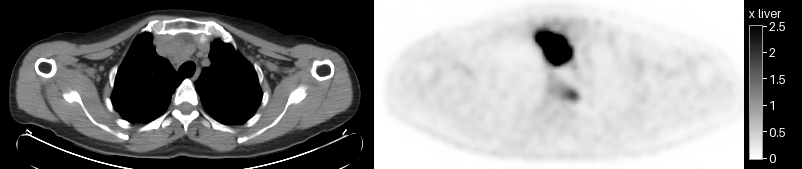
18F-FDG PET/CT, transverse slice; left: CT; right: PET, darker meaning more uptake.
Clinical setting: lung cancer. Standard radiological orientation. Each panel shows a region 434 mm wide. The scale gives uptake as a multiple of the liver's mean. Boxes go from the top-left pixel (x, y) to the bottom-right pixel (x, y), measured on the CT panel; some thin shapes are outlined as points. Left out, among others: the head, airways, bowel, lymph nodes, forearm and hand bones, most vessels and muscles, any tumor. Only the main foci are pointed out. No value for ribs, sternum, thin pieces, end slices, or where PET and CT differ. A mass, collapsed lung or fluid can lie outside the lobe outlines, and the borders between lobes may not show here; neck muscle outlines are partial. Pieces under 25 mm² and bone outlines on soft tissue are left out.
Thoracic level.
The left upper lobe is at (194, 40) to (261, 123), mean uptake 0.3 times the liver's. Right upper lobe (112, 33) to (183, 122): mean uptake 0.2 times the liver's. Left deep back muscles, (189, 120) to (211, 137), mean uptake 0.4 times the liver's. Right deep back muscles, (160, 119) to (182, 137), mean uptake 0.4 times the liver's. The left clavicle is at (201, 33) to (206, 41). Left humerus (311, 59) to (334, 80): mean uptake 0.3 times the liver's. Right humerus (35, 58) to (56, 77): mean uptake 0.2 times the liver's. Left scapula at outline (299, 86) (305, 87) (305, 94) (299, 101) (291, 103) (273, 125) (253, 138) (238, 140) (272, 123) (285, 108) (290, 95). Right scapula at outline (72, 90) (77, 93) (84, 108) (96, 122) (125, 134) (127, 138) (122, 138) (94, 123) (77, 102) (70, 102) (64, 96). Sternum: (162, 18) to (207, 34). The vertebrae (parts of two levels) are at (175, 83) to (196, 104) and (173, 110) to (180, 114) and (173, 113) to (197, 129) and (162, 120) to (170, 126), mean uptake 0.9 times the liver's. Right ribs at (110, 68) to (116, 86) and (106, 99) to (112, 110) and (142, 111) to (170, 130) and (118, 120) to (129, 127). Left ribs at (229, 39) to (235, 48) and (255, 64) to (262, 81) and (262, 93) to (267, 105) and (200, 110) to (230, 131) and (247, 115) to (259, 126).
There is a focus of increased uptake in the chest, near the midline, next to the sternum (peak over 2.5 x liver, where the scale ends), at (159, 29) to (199, 66). There is a focus of increased uptake in the chest, left of the midline, next to the left upper lobe and the spine (peak uptake 1.9 times the liver's mean), at (195, 90) to (202, 99). At the edge of a vertebra, degenerative change or muscle can take up FDG; infection, inflammation or a tumor can look the same.